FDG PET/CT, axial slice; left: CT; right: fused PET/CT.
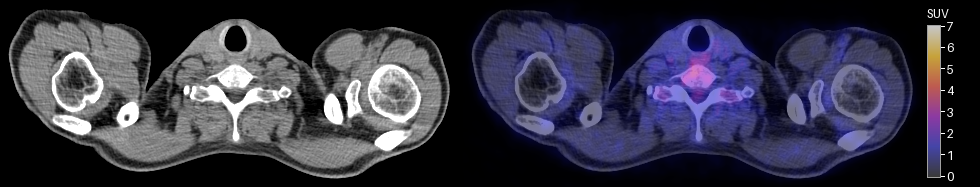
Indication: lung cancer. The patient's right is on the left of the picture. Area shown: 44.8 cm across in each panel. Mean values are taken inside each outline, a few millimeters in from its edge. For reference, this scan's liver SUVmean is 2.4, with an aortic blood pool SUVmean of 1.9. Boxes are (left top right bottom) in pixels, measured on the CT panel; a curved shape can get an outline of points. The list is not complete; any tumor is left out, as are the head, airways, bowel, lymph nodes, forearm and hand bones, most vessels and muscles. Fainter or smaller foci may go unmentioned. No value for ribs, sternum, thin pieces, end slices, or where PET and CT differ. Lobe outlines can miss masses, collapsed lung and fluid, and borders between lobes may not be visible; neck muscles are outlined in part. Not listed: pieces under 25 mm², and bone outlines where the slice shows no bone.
Lower neck.
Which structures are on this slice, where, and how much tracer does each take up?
Left thyroid lobe at (250 43 259 57). Right thyroid lobe at (209 45 223 61). Left deep back muscles (part) (242 106 272 137): SUVmean 1.0. Right deep back muscles (part), (196 105 227 134), SUVmean 1.0. Left clavicle (325 94 343 123): SUVmean 0.5. The right clavicle is at (116 102 138 126), SUVmean 0.4. Left humerus, (368 65 420 122), SUVmean 0.4. The right humerus is at (52 51 102 113), SUVmean 0.3. Left scapula outline 356,81 359,83 357,101 360,108 364,113 373,114 375,117 357,114 349,120 346,119 348,108 346,94 351,84 and (375 130 408 150): SUVmean 0.8. Right scapula, (54 114 90 134), SUVmean 0.6. Vertebrae (parts of two levels), (206 65 255 87) and outline 197,85 203,88 216,86 233,105 256,88 273,89 278,99 251,101 240,108 235,120 238,137 234,139 234,118 228,106 221,97 204,101 193,99 191,92, SUVmean 2.5. Right rib: (184 86 190 93). Left rib at (279 87 290 96).